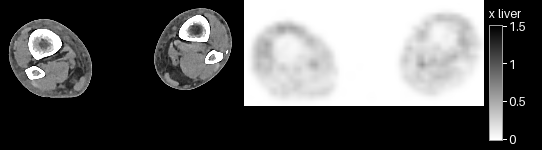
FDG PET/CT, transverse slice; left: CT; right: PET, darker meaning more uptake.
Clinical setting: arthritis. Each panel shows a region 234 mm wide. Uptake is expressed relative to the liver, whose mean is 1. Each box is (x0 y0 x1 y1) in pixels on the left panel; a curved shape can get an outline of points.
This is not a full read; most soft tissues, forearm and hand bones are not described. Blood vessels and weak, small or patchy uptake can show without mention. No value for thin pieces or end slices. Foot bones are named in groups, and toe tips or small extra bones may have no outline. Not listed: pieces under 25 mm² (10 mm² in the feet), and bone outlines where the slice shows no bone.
Lower legs.
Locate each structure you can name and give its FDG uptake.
[{"structure": "left fibula", "location": "(205 50 223 63)"}, {"structure": "right fibula", "location": "(26 66 45 80)"}, {"structure": "left tibia", "location": "(179 15 210 42)", "uptake": "mean uptake 0.1 times the liver's"}, {"structure": "right tibia", "location": "(29 29 61 58)", "uptake": "mean uptake 0.1 times the liver's"}]